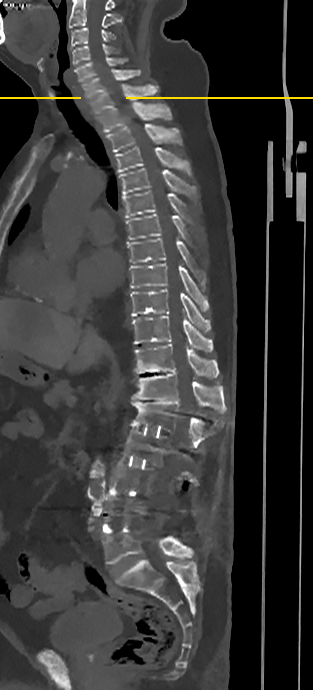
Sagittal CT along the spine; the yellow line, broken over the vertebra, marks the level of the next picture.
The line crosses the C7 vertebral body.
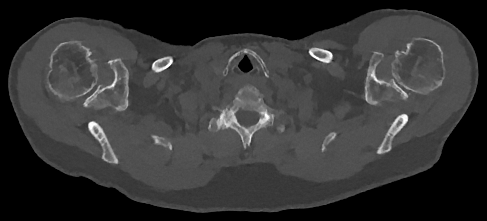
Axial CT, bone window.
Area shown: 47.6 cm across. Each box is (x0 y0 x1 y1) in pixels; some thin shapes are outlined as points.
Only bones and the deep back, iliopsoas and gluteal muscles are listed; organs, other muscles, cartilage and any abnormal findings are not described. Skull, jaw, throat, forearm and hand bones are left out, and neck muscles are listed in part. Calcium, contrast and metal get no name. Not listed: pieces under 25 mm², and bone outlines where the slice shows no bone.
Structures:
- C7: outline 237,96 245,99 259,96 269,108 282,111 282,115 274,115 273,123 257,130 250,140 242,140 236,130 226,129 226,122 235,121 247,131 260,119 267,121 268,116 253,110 231,112 226,107 225,113 220,109
- Part of T1: (208 114 235 133) and (274 124 287 135)
- Left clavicle: (306 45 330 61)
- Right clavicle: (153 55 175 70)
- Left humerus: (392 38 445 93)
- Right humerus: (47 41 98 100)
- Left scapula: (365 73 410 107) and outline 395,113 405,114 407,121 391,137 390,149 382,155 375,156 375,150 379,147 and (323 133 341 150) and (372 51 382 67)
- Right scapula: (81 58 127 115) and outline 97,119 106,128 120,166 104,160 104,147 88,127 91,121 and (150 142 169 149)
- Left paraspinal muscles (part): (253 131 283 159)
- Right paraspinal muscles (part): (212 132 238 161)